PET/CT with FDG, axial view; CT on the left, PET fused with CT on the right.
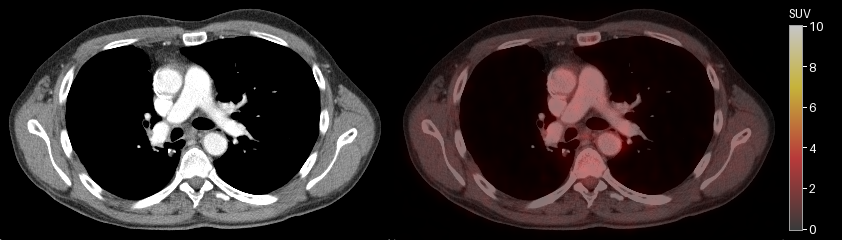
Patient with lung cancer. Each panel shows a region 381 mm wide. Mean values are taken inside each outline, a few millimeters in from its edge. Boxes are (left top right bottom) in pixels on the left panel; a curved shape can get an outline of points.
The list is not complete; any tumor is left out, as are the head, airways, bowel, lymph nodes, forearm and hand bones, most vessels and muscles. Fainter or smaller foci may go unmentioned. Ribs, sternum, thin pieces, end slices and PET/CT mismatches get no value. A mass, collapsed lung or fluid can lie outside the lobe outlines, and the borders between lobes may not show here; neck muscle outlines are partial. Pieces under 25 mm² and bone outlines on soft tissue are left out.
Chest.
Lower lobe of the left lung (214 106 319 194): mean SUV 0.4. Lower lobe of the right lung (66 70 182 199): mean SUV 0.3. Upper lobe of the left lung (182 36 319 128): mean SUV 0.3. The upper lobe of the right lung is at (86 46 159 126), mean SUV 0.3. The aorta is at (154 67 181 92) and (202 132 227 156), mean SUV 1.6. Pulmonary artery, outline 191,66 202,67 209,73 213,102 228,117 244,126 241,134 231,134 196,106 186,119 171,123 162,136 157,136 157,126 165,120 182,91 185,73, mean SUV 1.6. The left paraspinal muscles are at (200 195 238 213), mean SUV 0.7. Right paraspinal muscles (157 195 190 214): mean SUV 0.8. Left scapula at outline 351,129 356,131 354,138 339,149 327,172 308,188 308,183 319,176 331,163 339,137. Right scapula at outline 32,119 38,122 48,137 52,158 66,175 69,183 54,167 46,142 28,129 28,122. The sternum is at (183 32 206 44). Vertebrae (parts of two levels) (180 149 210 177) and (200 181 212 192) and (180 183 193 191) and (180 189 202 205) and (217 193 227 199): mean SUV 2.0. Right ribs at (103 40 135 49) and (60 69 72 103) and (62 132 70 157) and outline 178,172 181,181 165,197 149,205 136,205 170,185 and (80 175 101 199). Left ribs at (254 32 287 45) and (313 66 324 88) and (319 112 327 134) and (300 153 315 177) and outline 212,170 219,179 241,192 267,195 275,200 256,204 237,199 212,182 209,177.